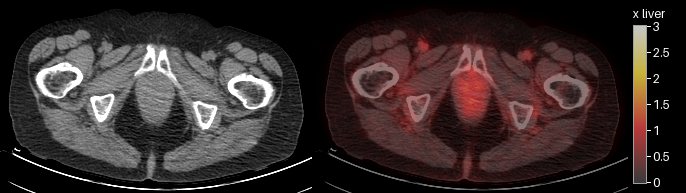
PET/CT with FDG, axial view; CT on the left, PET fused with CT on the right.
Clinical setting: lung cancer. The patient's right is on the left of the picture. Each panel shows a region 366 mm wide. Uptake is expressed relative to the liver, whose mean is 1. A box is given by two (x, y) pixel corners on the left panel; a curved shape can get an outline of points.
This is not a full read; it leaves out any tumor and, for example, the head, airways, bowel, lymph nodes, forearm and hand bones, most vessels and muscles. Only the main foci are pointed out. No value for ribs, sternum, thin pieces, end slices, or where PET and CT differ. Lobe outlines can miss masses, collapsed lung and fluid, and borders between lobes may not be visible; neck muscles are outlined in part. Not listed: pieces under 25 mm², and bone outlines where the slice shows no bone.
The slice passes through the pelvis.
| Structure | Location | Uptake |
|---|---|---|
| left gluteus maximus | (166, 117)-(267, 171) | about 0.2 x liver |
| right gluteus maximus | (41, 107)-(137, 166) | about 0.3 x liver |
| left iliopsoas muscle | (221, 59)-(241, 74) | about 0.3 x liver |
| right iliopsoas muscle | (69, 45)-(94, 66) | about 0.3 x liver |
| left ischium | (192, 101)-(216, 129) | about 0.3 x liver |
| left pubis | (157, 49)-(178, 85) | - |
| right ischium | (91, 94)-(113, 121) | about 0.4 x liver |
| right body of the pubic bone | (135, 46)-(155, 76) | - |
| left femur | (227, 74)-(272, 109) | about 0.2 x liver |
| right femur | (36, 62)-(82, 98) | about 0.2 x liver |